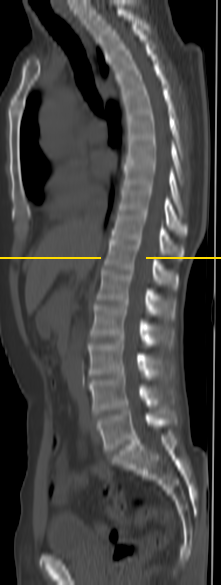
The yellow line on this side view shows where the following axial slice lies.
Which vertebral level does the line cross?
The line runs through the body of T12.
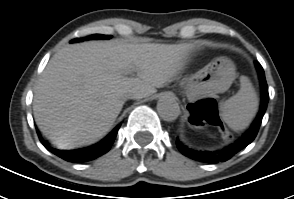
Axial CT, soft-tissue window.
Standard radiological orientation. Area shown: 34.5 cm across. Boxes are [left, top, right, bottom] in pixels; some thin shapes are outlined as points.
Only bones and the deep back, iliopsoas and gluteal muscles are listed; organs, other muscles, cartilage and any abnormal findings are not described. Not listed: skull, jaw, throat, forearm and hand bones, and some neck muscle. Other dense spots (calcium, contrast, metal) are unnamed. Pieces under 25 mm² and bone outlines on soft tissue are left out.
| Structure | Location |
|---|---|
| part of T11 | [137, 162, 145, 171] |
| T12 vertebra | [123, 106, 163, 158] |
| left 7th rib | [256, 54, 265, 68] |
| left 8th rib | [268, 87, 273, 98] |
| left 9th rib | [262, 114, 268, 125] |
| left 10th rib | [241, 143, 254, 154] |
| left 11th rib | [201, 165, 216, 170] |
| left 12th rib | [162, 132, 170, 146] |
| right 7th rib | [38, 54, 48, 72] |
| right 8th rib | [26, 92, 31, 105] |
| right 9th rib | [27, 114, 32, 127] |
| right 10th rib | [37, 143, 49, 154] |
| right 11th rib | [73, 165, 87, 169] |
| right 12th rib | [117, 129, 124, 145] |
| left deep back muscles | [148, 155, 198, 178] |
| right deep back muscles | [92, 154, 136, 177] |